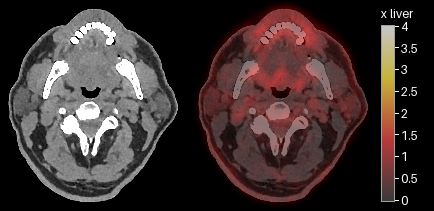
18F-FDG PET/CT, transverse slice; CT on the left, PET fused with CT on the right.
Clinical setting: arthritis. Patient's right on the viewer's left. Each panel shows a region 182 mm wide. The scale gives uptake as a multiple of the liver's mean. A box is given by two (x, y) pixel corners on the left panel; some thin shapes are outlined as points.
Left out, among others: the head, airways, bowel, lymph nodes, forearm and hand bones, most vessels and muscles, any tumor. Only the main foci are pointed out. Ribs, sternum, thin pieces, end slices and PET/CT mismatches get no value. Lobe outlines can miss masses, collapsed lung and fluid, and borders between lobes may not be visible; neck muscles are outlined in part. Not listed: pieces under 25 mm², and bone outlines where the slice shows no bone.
Level of the upper cervical spine.
Cervical vertebrae (parts of two levels) at (79, 103)-(98, 111) and (77, 112)-(86, 120) and (102, 116)-(116, 128) and (62, 120)-(76, 137) and (84, 146)-(87, 154).